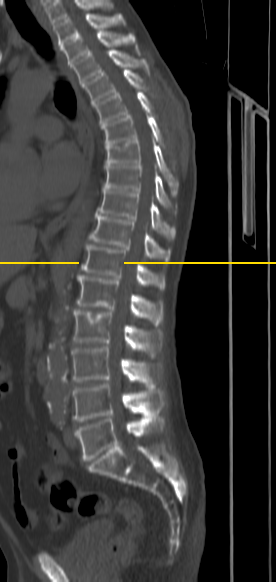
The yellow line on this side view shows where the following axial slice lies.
The line runs through the body of T12.
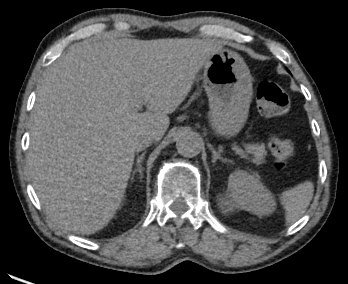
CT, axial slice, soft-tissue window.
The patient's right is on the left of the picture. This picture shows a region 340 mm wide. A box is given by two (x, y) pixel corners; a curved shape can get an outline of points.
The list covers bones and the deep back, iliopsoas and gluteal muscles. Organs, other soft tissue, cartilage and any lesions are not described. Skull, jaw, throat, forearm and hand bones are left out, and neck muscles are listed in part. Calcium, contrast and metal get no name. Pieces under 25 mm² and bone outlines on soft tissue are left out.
| Structure | Location |
|---|---|
| T12 vertebra | (156, 163)-(201, 228) |
| left 7th rib | (278, 52)-(289, 62) |
| left 8th rib | (302, 86)-(310, 99) |
| left 9th rib | (312, 120)-(319, 134) |
| left 10th rib | (320, 161)-(326, 181) |
| left 11th rib | (288, 217)-(308, 234) |
| left 12th rib | (202, 204)-(225, 231) |
| right 7th rib | (43, 52)-(56, 65) |
| right 8th rib | (27, 93)-(33, 109) |
| right 9th rib | (22, 133)-(28, 149) |
| right 10th rib | (27, 186)-(39, 208) |
| right 11th rib | (68, 236)-(97, 249) |
| right 12th rib | (144, 204)-(157, 225) |
| left deep back muscles | (185, 230)-(261, 262) |
| right deep back muscles | (109, 228)-(173, 260) |